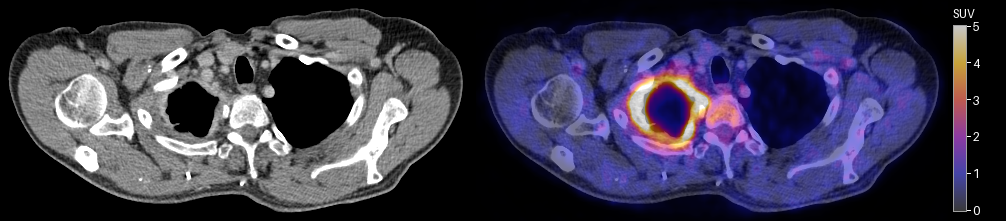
18F-FDG PET/CT, axial view; left: CT; right: fused PET/CT.
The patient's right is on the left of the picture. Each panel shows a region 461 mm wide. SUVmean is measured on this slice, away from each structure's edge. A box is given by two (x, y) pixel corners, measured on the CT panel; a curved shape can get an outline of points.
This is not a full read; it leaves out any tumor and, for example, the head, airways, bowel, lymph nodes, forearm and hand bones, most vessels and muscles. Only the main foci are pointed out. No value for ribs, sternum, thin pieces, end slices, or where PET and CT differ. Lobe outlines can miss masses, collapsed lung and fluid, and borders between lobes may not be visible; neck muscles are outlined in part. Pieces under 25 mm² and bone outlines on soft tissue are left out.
Thoracic level.
| Structure | Location | Uptake |
|---|---|---|
| left upper lobe | (263, 57)-(352, 146) | SUVmean about 0.4 |
| left thyroid lobe | (238, 44)-(252, 54) | - |
| right thyroid lobe | (217, 44)-(237, 64) | SUVmean about 1.2 |
| left deep back muscles | (256, 148)-(285, 175) | SUVmean about 0.8 |
| right deep back muscles | (213, 147)-(245, 173) | SUVmean about 0.8 |
| left clavicle | (277, 35)-(298, 50) | - |
| right clavicle | (160, 49)-(185, 73) | SUVmean about 0.8 |
| right humerus | (54, 74)-(106, 128) | SUVmean about 0.4 |
| left scapula | outline (392, 97) (402, 102) (406, 115) (388, 129) (387, 145) (376, 163) (381, 175) (378, 181) (368, 181) (365, 161) (352, 167) (323, 169) (313, 175) (319, 167) (345, 158) (363, 146) (370, 138) (384, 102) | SUVmean about 1.0 |
| right scapula | (89, 112)-(133, 136) and (72, 146)-(97, 170) | SUVmean about 0.7 |
| vertebrae (parts of two levels) | (229, 96)-(267, 127) and (260, 131)-(285, 155) and (231, 133)-(239, 136) and outline (228, 134) (234, 137) (241, 137) (242, 141) (248, 145) (256, 143) (252, 162) (255, 176) (251, 175) (251, 167) (249, 166) (248, 153) (245, 147) (231, 141) (228, 138) and (219, 143)-(232, 156) | SUVmean about 2.7 |
| right ribs | (154, 79)-(176, 90) and (222, 107)-(228, 117) and (139, 110)-(150, 127) and (157, 137)-(216, 155) | - |
| left ribs | (300, 56)-(327, 64) and (348, 70)-(361, 84) and (346, 97)-(362, 124) and (273, 128)-(289, 149) | - |
Increased uptake in the chest, right of the midline, next to a right rib covers (151, 74)-(234, 145) (peak over SUV 5, where the scale ends).